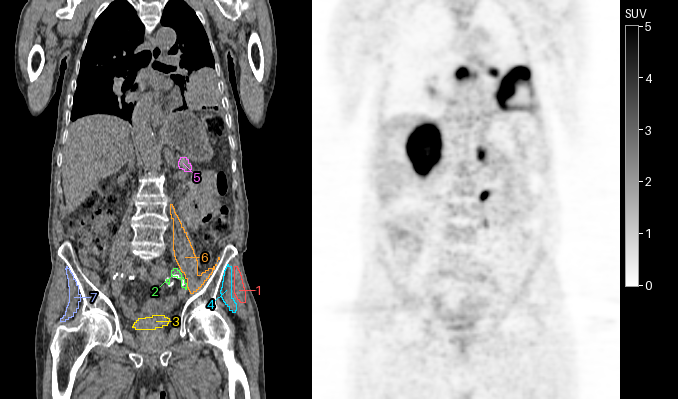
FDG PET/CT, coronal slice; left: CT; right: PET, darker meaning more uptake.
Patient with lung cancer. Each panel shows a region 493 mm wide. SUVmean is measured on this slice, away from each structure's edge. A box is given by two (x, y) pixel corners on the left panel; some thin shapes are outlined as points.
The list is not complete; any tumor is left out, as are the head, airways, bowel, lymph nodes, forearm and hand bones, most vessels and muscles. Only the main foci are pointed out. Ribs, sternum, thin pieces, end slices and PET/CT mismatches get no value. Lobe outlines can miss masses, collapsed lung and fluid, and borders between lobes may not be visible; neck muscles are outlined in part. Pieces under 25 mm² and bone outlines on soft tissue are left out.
The plane lies in the middle of the trunk.
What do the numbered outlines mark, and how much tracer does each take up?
1: left gluteus medius, SUVmean about 0.4
2: left iliac artery
3: urinary bladder, peak SUV 2.3 in this picture
4: left gluteus minimus, SUVmean about 0.4
5: pancreas, SUVmean about 1.3
6: left iliopsoas, SUVmean about 0.5
7: right gluteus minimus, SUVmean about 0.5
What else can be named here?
Left adrenal gland: (164, 150)-(177, 168)
Liver: (62, 114)-(129, 211) and (128, 144)-(132, 156); SUVmean about 1.0
Left lower lobe: (176, 105)-(183, 110) and (178, 84)-(183, 91)
Right lower lobe: outline (123, 71) (126, 71) (123, 78) (122, 76) (112, 77) (111, 93) (113, 96) (123, 96) (124, 103) (132, 103) (129, 121) (111, 113) (88, 113) (77, 117) (73, 121) (70, 119) (73, 105) (105, 96) (109, 90) (104, 77) (111, 77) and (130, 52)-(150, 70) and (131, 84)-(137, 89); SUVmean about 0.3
Right middle lobe: (73, 77)-(108, 104); SUVmean about 0.2
Left upper lobe: (161, 0)-(214, 74) and (171, 75)-(183, 85); SUVmean about 0.3
Right upper lobe: (77, 0)-(145, 80); SUVmean about 0.2
Stomach: (160, 112)-(212, 162); SUVmean about 0.8; within 1 cm of its outline or inside it: peak over SUV 5, where the scale ends
Aorta: (132, 92)-(157, 169) and (156, 28)-(175, 46); SUVmean about 1.0
Right iliac artery: (112, 273)-(122, 286)
Left iliac vein: (152, 264)-(167, 276); SUVmean about 0.8
Left external iliac vein: (177, 288)-(184, 297)
Right iliac vein: (121, 259)-(132, 274) and (112, 279)-(122, 295); SUVmean about 0.8
Inferior vena cava: (127, 155)-(132, 168)
Pulmonary artery: (164, 56)-(177, 65); SUVmean about 1.2
Right gluteus medius: (46, 262)-(65, 325); SUVmean about 0.5
Right psoas: (107, 204)-(130, 276); SUVmean about 0.4
Right iliopsoas: outline (79, 266) (88, 268) (96, 273) (100, 280) (106, 283) (106, 291) (101, 291) (95, 286) (81, 271); SUVmean about 0.5
Left ilium and acetabulum: outline (227, 244) (233, 245) (236, 252) (226, 262) (217, 285) (216, 293) (214, 294) (216, 312) (201, 312) (198, 316) (187, 321) (184, 324) (184, 331) (186, 332) (184, 336) (181, 336) (182, 309) (188, 298) (198, 292) (207, 282) (213, 270) (217, 267); SUVmean about 0.8
Left inferior pubic (ischiopubic) ramus: (160, 350)-(170, 366); SUVmean about 0.5
Right ilium and acetabulum: outline (65, 240) (71, 245) (73, 259) (80, 271) (111, 303) (117, 318) (120, 336) (122, 337) (120, 342) (109, 342) (114, 330) (110, 329) (103, 319) (87, 317) (82, 314) (84, 302) (81, 290) (69, 266) (58, 254) (58, 249); SUVmean about 0.8
Right inferior pubic (ischiopubic) ramus and ischium: (129, 352)-(141, 368); SUVmean about 0.7
Left femur: outline (195, 311) (217, 311) (228, 326) (230, 332) (229, 344) (233, 359) (240, 365) (244, 373) (249, 398) (229, 398) (228, 371) (223, 359) (223, 352) (219, 347) (214, 344) (207, 344) (203, 340) (196, 340) (195, 342) (190, 340) (188, 318); SUVmean about 0.4
Right femur: (51, 313)-(111, 398); SUVmean about 0.4
Left humerus: (248, 32)-(262, 81) and (241, 2)-(247, 10); SUVmean about 0.3
Right humerus: (27, 43)-(43, 81); SUVmean about 0.3
Left scapula: (213, 0)-(241, 20); SUVmean about 0.7
Right scapula: (56, 0)-(81, 20); SUVmean about 0.7
Vertebrae (parts of six levels): (138, 0)-(160, 20) and (141, 21)-(157, 33) and (137, 176)-(164, 196) and (132, 202)-(167, 220) and (131, 225)-(167, 244) and (133, 249)-(159, 259); SUVmean about 1.2
Right ribs: (128, 0)-(137, 8) and (95, 2)-(108, 16) and (82, 39)-(86, 50) and (76, 60)-(80, 72) and (72, 81)-(75, 89) and (68, 96)-(72, 106) and (66, 111)-(69, 125) and (63, 129)-(66, 141) and (57, 154)-(61, 166) and (57, 182)-(60, 188)
Left ribs: (160, 0)-(166, 6) and (196, 11)-(203, 23) and (210, 41)-(212, 50) and (215, 64)-(219, 74) and (218, 82)-(222, 91) and (222, 97)-(226, 108) and (226, 114)-(230, 126) and (229, 137)-(233, 149) and (232, 161)-(234, 171)
An area of increased uptake lies in the chest, left of the midline, next to the left upper lobe, covering (182, 66)-(218, 110); peak over SUV 5, where the scale ends. A focus of increased uptake lies in the chest, near the midline, at (142, 66)-(164, 81); peak over SUV 5, where the scale ends. A focus of increased uptake lies over the left adrenal gland, at (166, 150)-(171, 158); peak over SUV 5, where the scale ends. A focus of increased uptake lies in the left lung field, in or next to the left upper lobe, at (176, 67)-(186, 76); peak over SUV 5, where the scale ends.
There is increased uptake outside the named organs at (168, 191)-(175, 199) (peak over SUV 5, where the scale ends). Uptake is also increased at (94, 124)-(128, 175) (peak over SUV 5, where the scale ends).